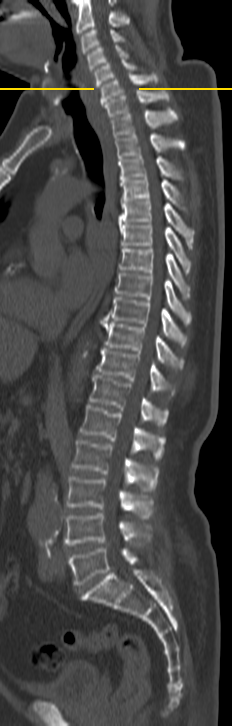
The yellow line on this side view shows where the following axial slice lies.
The slice is at C6.
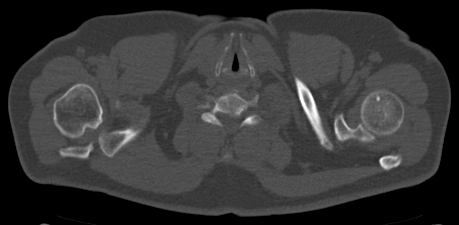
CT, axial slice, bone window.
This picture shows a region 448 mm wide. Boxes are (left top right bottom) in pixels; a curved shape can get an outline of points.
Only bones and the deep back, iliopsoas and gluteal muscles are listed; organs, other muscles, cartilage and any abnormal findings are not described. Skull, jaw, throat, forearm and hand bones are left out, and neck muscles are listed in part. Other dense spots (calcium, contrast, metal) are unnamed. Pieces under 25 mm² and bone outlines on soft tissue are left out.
Structures:
C6 vertebra: (202 93 258 125) and (198 104 209 108)
Part of C7: (242 115 261 125)
Left clavicle: outline 295,77 307,87 332,148 324,146 315,132 301,103
Right clavicle: (98 120 145 156)
Left humerus: (360 90 403 136)
Right humerus: (53 82 102 138)
Left scapula: (334 114 377 143) and (379 155 401 169)
Right scapula: (60 142 92 158)
Left deep back muscles (part): (236 129 264 163)
Right deep back muscles (part): (193 126 220 155)